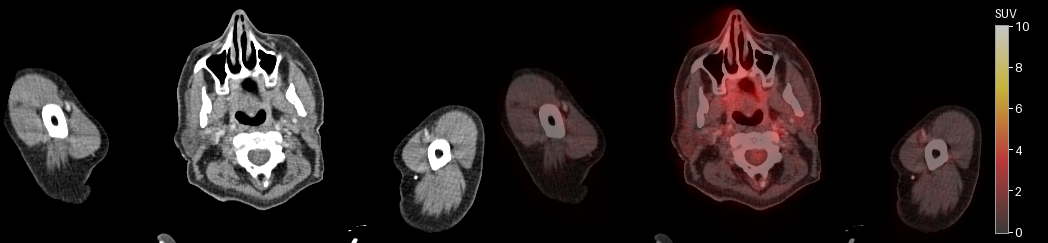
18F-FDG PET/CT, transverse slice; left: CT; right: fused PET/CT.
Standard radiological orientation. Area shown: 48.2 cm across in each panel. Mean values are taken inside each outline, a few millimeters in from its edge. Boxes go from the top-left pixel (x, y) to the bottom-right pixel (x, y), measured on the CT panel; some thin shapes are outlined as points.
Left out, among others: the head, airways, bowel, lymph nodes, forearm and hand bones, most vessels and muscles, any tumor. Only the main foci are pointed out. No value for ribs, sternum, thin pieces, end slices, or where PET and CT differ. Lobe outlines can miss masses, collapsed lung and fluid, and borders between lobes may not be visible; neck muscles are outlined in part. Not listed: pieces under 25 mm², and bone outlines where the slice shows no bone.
Level of the upper cervical spine.
The left humerus is at (428, 139) to (450, 169), SUVmean 0.5. Right humerus (42, 104) to (67, 138): SUVmean 0.5. The cervical vertebra is at (228, 132) to (290, 177), SUVmean 1.4.